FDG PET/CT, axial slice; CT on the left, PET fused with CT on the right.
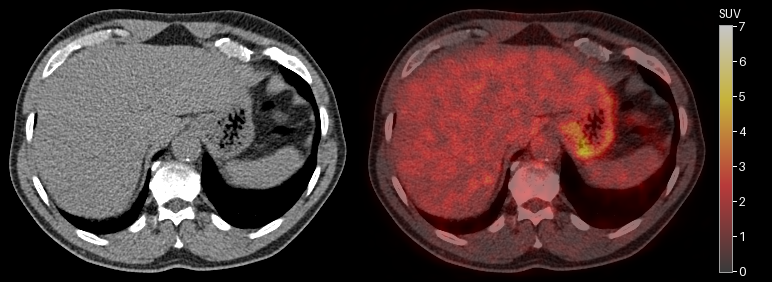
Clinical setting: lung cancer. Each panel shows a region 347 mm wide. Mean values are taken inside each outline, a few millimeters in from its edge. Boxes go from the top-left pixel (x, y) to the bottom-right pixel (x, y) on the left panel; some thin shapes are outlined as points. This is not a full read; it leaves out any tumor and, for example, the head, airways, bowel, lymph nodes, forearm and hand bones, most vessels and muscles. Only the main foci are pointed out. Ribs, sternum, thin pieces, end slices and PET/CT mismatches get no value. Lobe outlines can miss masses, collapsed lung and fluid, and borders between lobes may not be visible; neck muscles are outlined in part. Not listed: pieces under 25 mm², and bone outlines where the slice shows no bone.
Lower chest and upper abdomen.
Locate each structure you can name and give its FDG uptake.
The liver is at (34, 44) to (236, 219), SUVmean 1.9. Left lower lobe outline (312, 97) (319, 113) (320, 132) (314, 168) (298, 199) (281, 216) (264, 225) (235, 226) (223, 219) (203, 186) (203, 157) (207, 155) (217, 177) (235, 192) (263, 193) (281, 189) (305, 168) (314, 151) (319, 123) (314, 103) (309, 99): SUVmean 0.5. Right lower lobe at outline (148, 180) (144, 202) (133, 222) (124, 228) (111, 233) (95, 233) (78, 228) (63, 216) (86, 221) (122, 217) (135, 205). Left upper lobe: outline (282, 67) (299, 75) (308, 84) (313, 96) (306, 97) (302, 94) (299, 87) (286, 77). Spleen (225, 146) to (302, 188): SUVmean 1.4. Stomach (191, 75) to (254, 157): SUVmean 2.5; within 1 cm of its outline or inside it: peak SUV 5.1 in this picture. Aorta, (171, 133) to (201, 160), SUVmean 1.7. Inferior vena cava: (149, 133) to (156, 140). Left deep back muscles (182, 221) to (241, 256): SUVmean 0.7. Right deep back muscles (112, 223) to (171, 257): SUVmean 0.6. Vertebrae (parts of two levels), (149, 170) to (199, 203) and (160, 209) to (193, 225) and (175, 241) to (181, 246), SUVmean 1.6. Right ribs: (45, 60) to (59, 76) and (26, 113) to (33, 139) and (32, 177) to (47, 203) and (129, 217) to (145, 231) and (75, 229) to (107, 243). Left ribs: (294, 63) to (310, 82) and (320, 106) to (327, 132) and (308, 167) to (319, 194) and (212, 215) to (230, 229) and (251, 218) to (282, 237).